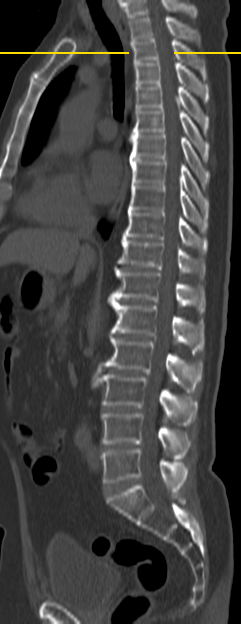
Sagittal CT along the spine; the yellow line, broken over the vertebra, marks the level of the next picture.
The line runs through the body of T3.
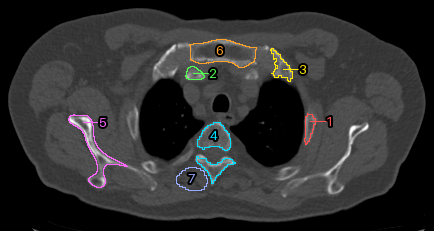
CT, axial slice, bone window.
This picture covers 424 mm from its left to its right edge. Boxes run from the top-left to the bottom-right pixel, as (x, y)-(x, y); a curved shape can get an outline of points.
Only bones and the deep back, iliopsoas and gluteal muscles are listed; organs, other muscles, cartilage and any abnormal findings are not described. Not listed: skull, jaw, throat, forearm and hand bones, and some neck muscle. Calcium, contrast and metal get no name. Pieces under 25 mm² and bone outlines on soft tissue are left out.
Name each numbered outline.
1: left 2nd rib
2: right clavicle
3: left 1st rib
4: T3 vertebra
5: right scapula
6: sternum
7: right deep back muscles
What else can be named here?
Left 3rd rib: (274, 167)-(298, 180)
Right 1st rib: (153, 50)-(176, 81)
Right 2nd rib: (127, 107)-(138, 138)
Right 3rd rib: (142, 161)-(159, 172)
Right 4th rib: (180, 152)-(191, 161)
Left clavicle: (244, 67)-(258, 79)
Left scapula: outline (362, 123) (367, 123) (368, 127) (354, 139) (338, 172) (338, 180) (343, 185) (340, 191) (328, 192) (326, 178) (319, 175) (293, 184) (297, 178) (333, 165) (345, 151) (349, 127)
Left deep back muscles: (219, 170)-(250, 192)